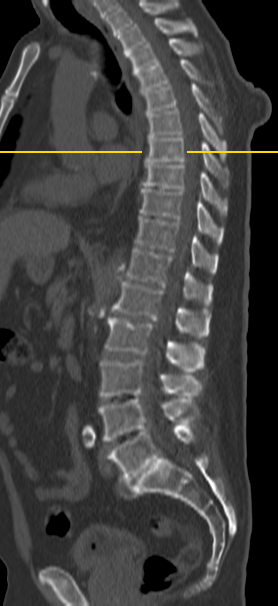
The yellow line on this side view shows where the following axial slice lies.
The line runs through the body of T8.
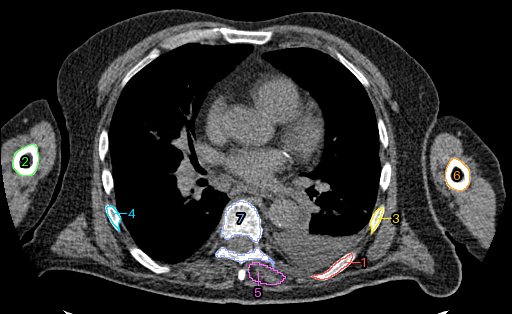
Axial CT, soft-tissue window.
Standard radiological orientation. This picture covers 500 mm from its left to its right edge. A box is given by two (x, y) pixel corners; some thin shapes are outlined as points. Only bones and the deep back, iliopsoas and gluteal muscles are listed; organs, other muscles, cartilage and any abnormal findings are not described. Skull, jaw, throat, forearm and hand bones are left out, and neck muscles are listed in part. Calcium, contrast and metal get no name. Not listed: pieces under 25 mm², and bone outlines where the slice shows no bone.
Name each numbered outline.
1: left 8th rib
2: right humerus
3: left 7th rib
4: right 7th rib
5: left deep back muscles
6: left humerus
7: T8 vertebra
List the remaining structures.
Part of T7: (238, 270)-(243, 278)
Left 4th rib: (337, 54)-(367, 86)
Left 5th rib: (378, 121)-(387, 147)
Left 6th rib: (380, 164)-(389, 189)
Right 4th rib: (122, 54)-(154, 86)
Right 5th rib: (100, 131)-(107, 160)
Right 6th rib: (103, 171)-(113, 193)
Right 8th rib: (132, 248)-(168, 272)
Sternum: (221, 29)-(270, 43)
Right deep back muscles: (192, 261)-(234, 281)